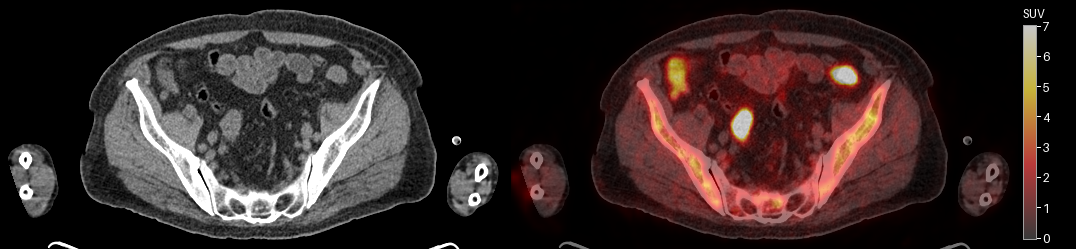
FDG PET/CT, axial view; CT on the left, PET fused with CT on the right.
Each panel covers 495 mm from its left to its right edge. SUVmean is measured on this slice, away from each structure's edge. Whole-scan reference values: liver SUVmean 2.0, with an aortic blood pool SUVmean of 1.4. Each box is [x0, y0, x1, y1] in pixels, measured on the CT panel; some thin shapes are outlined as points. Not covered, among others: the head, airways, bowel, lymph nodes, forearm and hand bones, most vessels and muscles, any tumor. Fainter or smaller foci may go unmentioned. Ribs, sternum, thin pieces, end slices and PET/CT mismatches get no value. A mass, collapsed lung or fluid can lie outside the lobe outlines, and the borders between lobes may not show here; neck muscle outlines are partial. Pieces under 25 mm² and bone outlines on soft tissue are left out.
The slice passes through the pelvis.
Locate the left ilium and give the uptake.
Outline 377,80 367,128 348,147 308,207 312,157 323,141 346,122 361,95; SUVmean about 3.4.
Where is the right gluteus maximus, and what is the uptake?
Outline 120,172 176,192 207,212 211,219 195,219 144,199 126,187 120,179; SUVmean about 1.0.
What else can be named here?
Right gluteus medius: outline 114,109 119,109 122,114 123,128 131,139 174,172 179,183 174,185 124,170 112,163 107,156 104,126 107,115; SUVmean about 0.9
Right gluteus minimus: outline 124,97 133,101 140,130 165,160 147,151 127,130 123,122; SUVmean about 1.1
Right iliac vein: [208, 132, 216, 142]
Left iliac vein: [301, 123, 313, 139]
Left gluteus medius: outline 392,94 396,94 404,104 404,142 370,165 341,176 343,167 355,152 385,126; SUVmean about 1.0
Left iliopsoas: outline 365,80 370,85 360,95 353,111 333,131 324,133 320,125 321,106 347,100; SUVmean about 1.4
Left gluteus minimus: outline 385,87 391,92 391,97 382,125 370,140 351,153 349,147 371,122 375,95; SUVmean about 1.0
Sacrum: outline 308,160 307,199 302,211 293,217 280,214 271,222 223,219 214,211 211,191 201,173 203,163 223,188 241,195 249,192 274,195 301,176; SUVmean about 2.1
Right iliac artery: [198, 144, 205, 150]
Left gluteus maximus: outline 392,158 402,161 402,171 387,190 348,203 323,216 311,216 315,206 340,186; SUVmean about 0.8
Left iliac artery: [314, 132, 320, 140]
Right iliopsoas: [151, 98, 199, 146]; SUVmean about 1.2
Right ilium: outline 132,78 150,103 160,128 197,158 197,173 208,191 210,210 198,205 184,187 171,160 141,130 140,109 126,85; SUVmean about 3.1
There is increased uptake outside the named organs at [319, 66, 345, 84] and [158, 59, 173, 93] (highest among them: peak over SUV 7, where the scale ends). Uptake is also increased at [220, 108, 241, 140] (peak over SUV 7, where the scale ends).